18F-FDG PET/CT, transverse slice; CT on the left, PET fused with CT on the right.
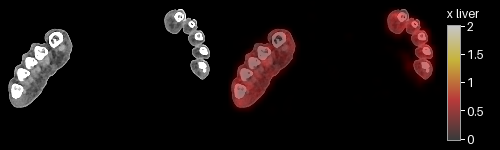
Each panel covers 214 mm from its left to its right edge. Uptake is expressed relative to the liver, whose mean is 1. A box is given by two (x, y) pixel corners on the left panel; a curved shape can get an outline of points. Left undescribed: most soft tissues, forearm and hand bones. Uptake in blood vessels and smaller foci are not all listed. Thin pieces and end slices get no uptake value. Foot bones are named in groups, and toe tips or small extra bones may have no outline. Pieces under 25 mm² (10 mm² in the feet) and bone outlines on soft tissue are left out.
Ankle or foot level.
Right metatarsal and toe bones: outline (35, 46) (46, 49) (46, 54) (29, 71) (27, 78) (21, 81) (19, 68) (27, 67) (27, 57) (35, 58) and (48, 31)-(63, 47) and (13, 85)-(21, 97). Left toe bones: (200, 63)-(206, 71) and (196, 32)-(201, 39) and (200, 48)-(206, 53) and (176, 14)-(180, 18).